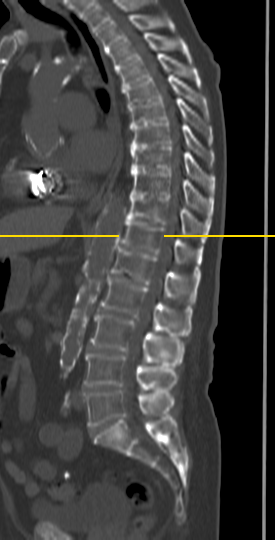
The yellow line on this side view shows where the following axial slice lies.
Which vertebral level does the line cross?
The line runs through the body of T12.
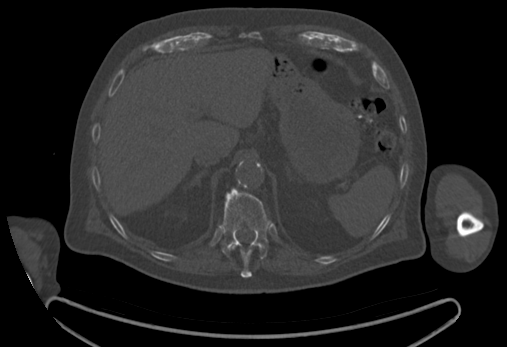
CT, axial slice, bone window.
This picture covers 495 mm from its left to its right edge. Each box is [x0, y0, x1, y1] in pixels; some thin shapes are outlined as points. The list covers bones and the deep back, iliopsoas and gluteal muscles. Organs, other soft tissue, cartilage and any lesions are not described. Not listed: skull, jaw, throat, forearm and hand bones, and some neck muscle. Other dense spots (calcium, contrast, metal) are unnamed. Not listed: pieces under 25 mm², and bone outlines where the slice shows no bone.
Labeled structures:
Part of T11: [241, 251, 251, 277]
T12 vertebra: [220, 187, 268, 257]
Left 7th rib: [372, 65, 388, 88]
Left 8th rib: [400, 115, 407, 131]
Left 9th rib: [400, 163, 408, 186]
Left 10th rib: [372, 214, 390, 237]
Left 11th rib: [315, 257, 336, 263]
Left 12th rib: [269, 224, 275, 233]
Right 7th rib: [109, 69, 123, 94]
Right 8th rib: [92, 123, 99, 140]
Right 9th rib: [92, 166, 99, 189]
Right 10th rib: [109, 214, 125, 237]
Right 11th rib: [151, 251, 174, 260]
Right 12th rib: [211, 229, 222, 243]
Left humerus: [457, 211, 483, 237]
Left deep back muscles: [254, 251, 311, 274]
Right deep back muscles: [180, 251, 237, 273]